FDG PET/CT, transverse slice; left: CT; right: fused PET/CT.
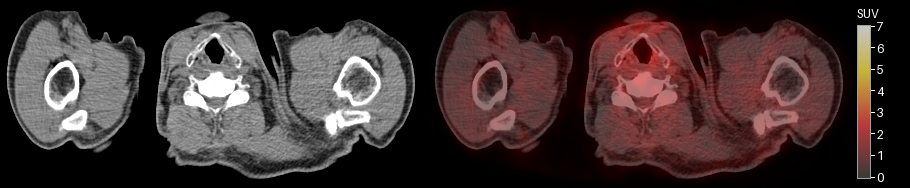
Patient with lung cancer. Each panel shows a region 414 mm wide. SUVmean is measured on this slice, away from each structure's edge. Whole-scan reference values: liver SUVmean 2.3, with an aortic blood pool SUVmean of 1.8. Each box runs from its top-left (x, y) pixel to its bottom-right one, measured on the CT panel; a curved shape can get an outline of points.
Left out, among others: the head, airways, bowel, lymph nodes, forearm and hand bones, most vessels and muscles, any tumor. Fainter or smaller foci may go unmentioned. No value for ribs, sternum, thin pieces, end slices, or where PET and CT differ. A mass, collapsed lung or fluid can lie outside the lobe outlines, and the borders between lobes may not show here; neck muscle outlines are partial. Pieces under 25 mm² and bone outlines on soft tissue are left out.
Level of the lower cervical spine.
On this slice:
- Left deep back muscles (part): (224, 115) to (243, 137); SUVmean about 1.2
- Right deep back muscles (part): (183, 115) to (205, 137); SUVmean about 1.1
- Left clavicle: (326, 114) to (336, 132)
- Left humerus: (334, 56) to (380, 107); SUVmean about 0.6
- Right humerus: (44, 60) to (78, 109); SUVmean about 0.6
- Left scapula: (335, 103) to (369, 126); SUVmean about 1.0
- Right scapula: (61, 110) to (86, 129); SUVmean about 1.0
- Cervical vertebrae (parts of two levels): (189, 73) to (248, 95) and (184, 89) to (203, 102) and (229, 90) to (248, 98) and (226, 96) to (248, 109) and (186, 101) to (208, 109); SUVmean about 1.6